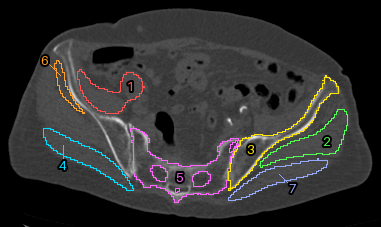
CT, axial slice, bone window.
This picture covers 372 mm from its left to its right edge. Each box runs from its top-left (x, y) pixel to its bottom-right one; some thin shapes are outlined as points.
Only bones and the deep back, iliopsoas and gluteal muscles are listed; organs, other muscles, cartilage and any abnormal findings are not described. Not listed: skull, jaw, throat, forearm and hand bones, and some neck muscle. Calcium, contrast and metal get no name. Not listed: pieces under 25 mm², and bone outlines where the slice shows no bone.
The slice passes through the pelvis.
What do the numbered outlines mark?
1: right iliopsoas
2: left gluteus medius
3: left ilium
4: right gluteus maximus
5: sacrum
6: right gluteus minimus
7: left gluteus maximus
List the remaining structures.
Right ilium: outline (65, 40) (72, 41) (70, 53) (79, 90) (85, 100) (97, 111) (116, 115) (130, 124) (127, 128) (132, 146) (130, 176) (126, 176) (114, 157) (99, 123) (71, 94) (65, 64) (53, 50)
Right deep back muscles: (153, 188) to (167, 194)
Right gluteus medius: outline (45, 74) (52, 78) (53, 87) (61, 99) (101, 134) (105, 147) (53, 127) (39, 116) (37, 84)
Left gluteus minimus: outline (327, 103) (330, 103) (332, 108) (326, 120) (310, 133) (297, 136) (313, 122) (320, 109)
Left iliopsoas: (250, 91) to (314, 133)